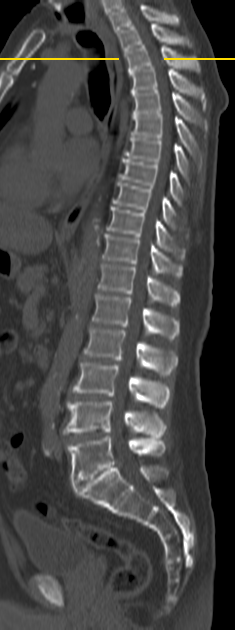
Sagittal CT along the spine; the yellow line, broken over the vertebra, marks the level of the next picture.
Level: T3.
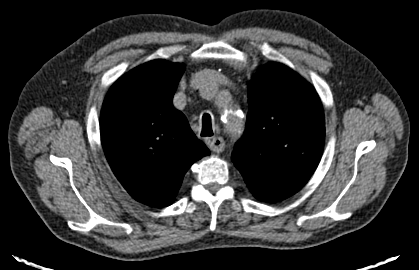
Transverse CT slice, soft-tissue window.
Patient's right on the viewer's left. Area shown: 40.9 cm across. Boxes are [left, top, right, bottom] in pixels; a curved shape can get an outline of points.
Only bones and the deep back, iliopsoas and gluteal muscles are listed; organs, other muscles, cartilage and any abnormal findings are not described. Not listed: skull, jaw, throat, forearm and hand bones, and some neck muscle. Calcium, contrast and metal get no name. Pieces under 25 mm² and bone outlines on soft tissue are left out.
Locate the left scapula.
Outline 369,140 374,142 373,148 359,157 355,177 336,205 339,212 349,215 339,219 322,215 299,223 300,217 324,210 339,196 353,176 358,145.
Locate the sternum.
At [192, 40, 242, 60].
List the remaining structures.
Part of T4: [187, 202, 195, 210] and [196, 187, 203, 192] and [224, 187, 230, 193]
Right scapula: outline 51,156 67,158 71,162 73,184 95,213 111,222 127,224 130,230 105,223 88,230 72,228 70,222 85,222 89,213 73,189 68,171 54,164
Left 2nd rib: [270, 54, 294, 67]
Left deep back muscles: [219, 202, 249, 226]
Right 4th rib: [87, 108, 100, 146] and [151, 198, 187, 217]
Left 4th rib: outline 333,139 326,172 300,203 275,215 244,207 243,198 273,208 284,208 298,201 310,187 308,182 315,175 328,142
T3 vertebra: [199, 157, 227, 183] and outline 204,190 213,196 222,190 224,194 226,191 227,193 232,191 230,197 224,198 218,204 213,229 210,227 213,218 210,205 201,198 194,197 194,193
Right 3rd rib: [102, 64, 126, 84]
Left 3rd rib: [311, 73, 332, 106]
Right deep back muscles: [179, 204, 209, 229]